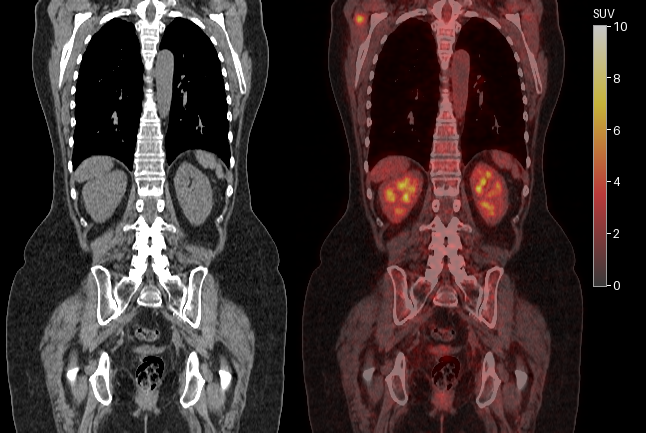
[18F]FDG PET/CT, coronal view; CT on the left, PET fused with CT on the right.
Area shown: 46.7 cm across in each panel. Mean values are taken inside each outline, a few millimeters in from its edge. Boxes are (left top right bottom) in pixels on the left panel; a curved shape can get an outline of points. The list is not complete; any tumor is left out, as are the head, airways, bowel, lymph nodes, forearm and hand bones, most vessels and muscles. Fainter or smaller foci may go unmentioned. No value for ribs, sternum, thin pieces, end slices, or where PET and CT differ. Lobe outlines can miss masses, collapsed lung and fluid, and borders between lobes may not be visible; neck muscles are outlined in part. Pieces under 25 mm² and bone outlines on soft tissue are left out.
The plane lies in the back part of the trunk.
Left kidney (174 161 211 224): SUVmean about 3.4. The right kidney is at (82 169 126 222), SUVmean about 3.8. Liver, (74 156 112 181), SUVmean about 2.2. Left lower lobe, (166 71 229 166), SUVmean about 0.6. The right lower lobe is at (72 67 142 170), SUVmean about 0.6. The right middle lobe is at (75 96 88 100). Left upper lobe, (160 17 224 96), SUVmean about 0.5. The right upper lobe is at (76 19 142 95), SUVmean about 0.5. Spleen (195 150 223 177): SUVmean about 1.9. Aorta, (155 51 173 117), SUVmean about 1.7. Left deep back muscles: (172 251 176 254). The left gluteus maximus is at (221 300 251 432), SUVmean about 0.8. Right gluteus maximus (43 294 78 432): SUVmean about 0.7. Left gluteus medius (202 276 220 342): SUVmean about 0.8. The right gluteus medius is at (82 274 97 333), SUVmean about 1.0. Left psoas at (166 187 172 211). Right psoas: (129 187 133 205). Left ilium, (181 266 206 327), SUVmean about 1.8. The left hip bone is at (180 352 204 408), SUVmean about 1.2. Right ilium (91 264 117 325): SUVmean about 1.7. Right hip bone, (89 352 111 404), SUVmean about 1.1. Sacrum (160 274 186 316) and (113 276 140 314) and (137 287 161 306): SUVmean about 1.4. The left femur is at (219 369 229 389). Right femur at (67 367 76 381). Left scapula outline 218,11 222,13 223,27 228,37 229,44 236,52 239,60 239,65 242,71 242,78 245,84 245,91 243,91 242,93 240,91 237,71 233,63 233,58 227,42 226,34 224,33 221,26 211,18 209,18 208,20 202,20 202,17 205,17 210,13 217,13: SUVmean about 1.4. Right scapula outline 77,11 89,11 93,18 87,18 79,24 62,71 60,83 62,51 65,43 73,33 74,17: SUVmean about 1.4. The vertebrae (parts of 15 levels) are at (137 0 147 8) and (153 0 164 8) and (168 0 175 5) and (130 7 145 18) and (152 9 167 23) and (140 21 147 23) and (140 24 157 40) and (141 39 157 53) and (143 54 154 66) and (144 94 154 106) and (140 109 159 121) and (137 124 161 138) and (134 141 163 155) and (134 159 163 175) and (136 178 163 194) and (136 199 142 211) and (158 199 163 211) and outline 139,216 142,216 143,222 149,229 155,222 155,217 161,217 164,223 173,225 175,230 166,230 165,228 160,230 157,234 157,248 152,243 152,236 148,235 145,246 141,248 140,234 137,233 140,231 134,228 124,230 125,225 133,225 and outline 136,232 141,249 145,249 146,246 152,246 157,249 160,245 160,236 162,236 165,248 159,249 159,254 161,255 161,263 159,265 155,263 151,254 145,257 142,265 138,263 138,249 132,248 136,239 and (131 255 145 275) and (152 255 168 276), SUVmean about 2.2. Right ribs at outline 120,9 128,9 129,12 128,14 119,14 118,16 113,16 109,20 102,21 101,23 101,19 105,15 114,13 and (135 22 139 31) and (84 36 90 44) and (77 56 81 63) and (73 71 77 80) and (71 86 74 95) and (70 101 74 108) and (70 118 74 126) and (69 137 72 145) and (68 161 71 171) and (70 187 74 198) and (80 217 86 224). Left ribs at (169 11 180 16) and (191 19 204 27) and (160 22 164 31) and (210 37 216 44) and (218 52 222 61) and (221 67 225 76) and (224 82 228 89) and (226 96 230 104) and (227 112 231 121) and (228 131 231 141) and (230 156 232 166) and (227 186 232 196) and (217 216 222 220).
Increased uptake in or close to the left kidney lies at (179 171 195 194), (183 201 197 215) and (191 182 204 196); highest among them: peak SUV 7.9 in this picture. On PET there is increased uptake at (89 187 99 201), (99 208 108 215) and (100 176 119 201), in or next to the right kidney (brightest of these: peak SUV 8.5 in this picture).
Focal uptake at the level of the lower neck or upper chest, 14 cm right of the midline, at (59 15 68 23): peak SUV 7.1 in this picture.